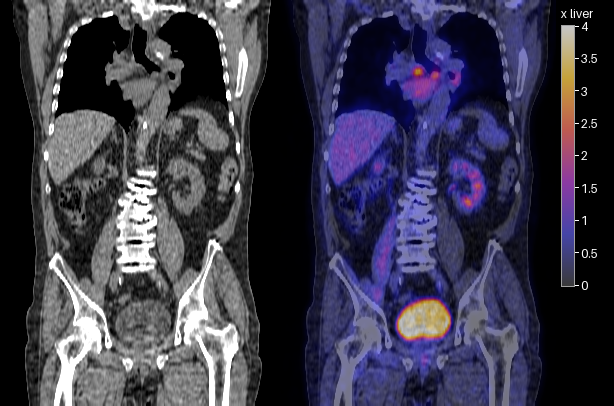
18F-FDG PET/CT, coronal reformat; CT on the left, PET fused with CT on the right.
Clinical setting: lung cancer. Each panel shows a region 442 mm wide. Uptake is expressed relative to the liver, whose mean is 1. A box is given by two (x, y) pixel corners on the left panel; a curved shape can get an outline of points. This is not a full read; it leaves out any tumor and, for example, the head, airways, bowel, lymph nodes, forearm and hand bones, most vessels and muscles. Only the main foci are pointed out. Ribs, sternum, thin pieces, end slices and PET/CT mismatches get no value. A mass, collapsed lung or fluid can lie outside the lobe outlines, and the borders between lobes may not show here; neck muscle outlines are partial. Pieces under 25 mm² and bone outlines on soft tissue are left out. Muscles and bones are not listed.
The plane lies in the middle of the trunk.
Right adrenal gland at (111, 128)-(117, 143). Urinary bladder (116, 306)-(170, 339): peak above 4 times the liver's mean, the top of the scale. Left kidney, (166, 156)-(204, 211), mean uptake 1.4 times the liver's. Right kidney at (92, 153)-(107, 174). Liver (48, 109)-(114, 183): here 1.1 times the whole liver's mean. Left lower lobe (170, 69)-(226, 111): mean uptake 0.3 times the liver's. Right lower lobe, (56, 84)-(133, 130), mean uptake 0.4 times the liver's. Right middle lobe (59, 72)-(109, 102): mean uptake 0.2 times the liver's. Left upper lobe, (160, 12)-(221, 77), mean uptake 0.2 times the liver's. The right upper lobe is at (64, 16)-(129, 74), mean uptake 0.2 times the liver's. Pancreas at (188, 150)-(204, 161). The spleen is at (179, 109)-(229, 149), mean uptake 0.6 times the liver's. The stomach is at (164, 119)-(182, 136), mean uptake 0.8 times the liver's. Left atrium at (127, 81)-(150, 96). Aorta outline (161, 75) (164, 75) (170, 102) (167, 106) (165, 118) (162, 119) (159, 127) (149, 137) (142, 161) (140, 161) (137, 141) (143, 130) (154, 91) (160, 86) and (152, 41)-(170, 61): mean uptake 0.6 times the liver's. The right iliac artery is at (110, 275)-(112, 286). The left iliac vein is at (149, 269)-(167, 289), mean uptake 0.6 times the liver's. The right iliac vein is at (112, 269)-(120, 293). Portal and splenic vein at (187, 141)-(192, 146). Pulmonary artery, (108, 62)-(132, 80) and (164, 59)-(181, 71), mean uptake 0.7 times the liver's.
On PET there is increased uptake at (184, 197)-(190, 205) and (195, 184)-(200, 186), in or next to the left kidney (brightest of these: peak uptake 2.6 times the liver's mean).
There is a focus of increased uptake in the chest, near the midline, next to the pulmonary artery (peak uptake 3.1 times the liver's mean), at (133, 66)-(143, 74). Focal uptake in the chest, near the midline, at (151, 69)-(158, 77): peak uptake 2.3 times the liver's mean. Focal uptake in the chest, left of the midline, next to the left lower lobe and the pulmonary artery, at (173, 72)-(180, 83): peak uptake 1.7 times the liver's mean.